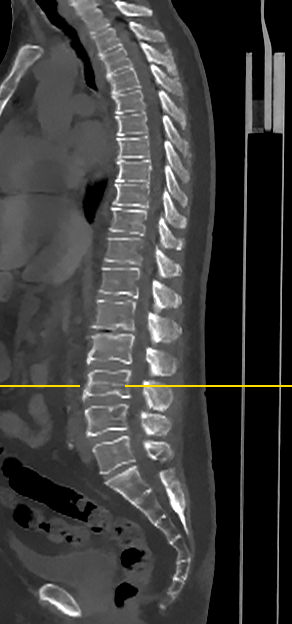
Sagittal CT along the spine; the yellow line, broken over the vertebra, marks the level of the next picture.
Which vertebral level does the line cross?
The line crosses the L3 vertebral body.
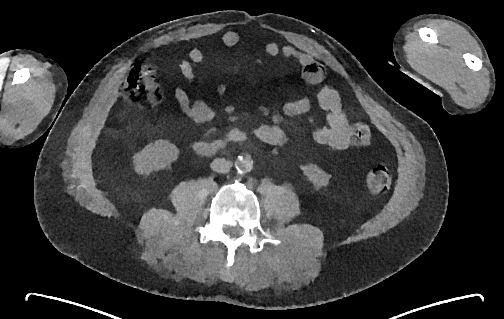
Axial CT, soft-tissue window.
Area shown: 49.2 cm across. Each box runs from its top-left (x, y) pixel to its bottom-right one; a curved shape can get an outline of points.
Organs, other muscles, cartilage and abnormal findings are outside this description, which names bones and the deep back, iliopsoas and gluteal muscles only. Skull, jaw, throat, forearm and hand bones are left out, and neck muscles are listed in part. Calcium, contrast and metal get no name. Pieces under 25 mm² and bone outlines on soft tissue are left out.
On this slice:
L3 vertebra: (199, 180) to (278, 267)
Left deep back muscles: (235, 238) to (316, 288)
Right deep back muscles: (146, 237) to (225, 279)
Left psoas: (260, 181) to (297, 225)
Right psoas: (174, 178) to (214, 220)